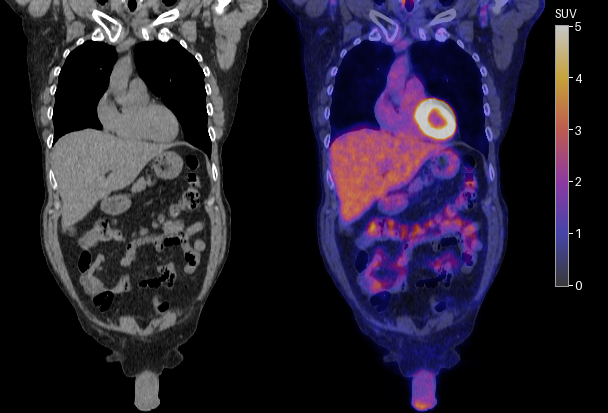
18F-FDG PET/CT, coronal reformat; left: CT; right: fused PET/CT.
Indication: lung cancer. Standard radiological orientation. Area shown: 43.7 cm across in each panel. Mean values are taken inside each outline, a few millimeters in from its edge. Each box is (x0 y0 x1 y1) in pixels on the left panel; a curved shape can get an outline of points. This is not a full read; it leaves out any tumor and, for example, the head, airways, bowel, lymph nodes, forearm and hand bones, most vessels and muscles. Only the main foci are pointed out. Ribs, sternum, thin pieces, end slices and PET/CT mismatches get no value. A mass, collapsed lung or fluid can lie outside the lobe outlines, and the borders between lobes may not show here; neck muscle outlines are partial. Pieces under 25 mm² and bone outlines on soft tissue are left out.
The plane lies in the front part of the trunk.
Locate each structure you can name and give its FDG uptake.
Gallbladder at (67 225 74 234). The liver is at (53 128 165 229), SUVmean about 2.8. Right lower lobe: (53 139 56 143). The right middle lobe is at (53 93 101 138), SUVmean about 0.4. Left upper lobe, (134 40 209 157), SUVmean about 0.4. Right upper lobe, (55 40 116 94), SUVmean about 0.4. Pancreas at (131 178 151 192). The stomach is at (153 151 182 178) and (101 195 130 213), SUVmean about 1.6. Left thyroid lobe: (133 12 143 24). Myocardium, outline 148,102 167,105 174,112 179,123 179,131 174,140 166,141 165,143 151,140 141,131 136,114 138,109, over SUV 5, where the scale ends. Right atrium, (95 91 118 131), SUVmean about 1.7. Left ventricle, (147 109 174 138), SUVmean about 4.2. The right ventricle is at (114 93 147 141), SUVmean about 2.1. The aorta is at (110 56 130 106), SUVmean about 1.8. Pulmonary artery (129 77 146 96): SUVmean about 1.9. The left clavicle is at (153 9 177 24) and (142 28 147 38), SUVmean about 0.5. The right clavicle is at (93 11 120 41), SUVmean about 0.7. The left humerus is at (216 0 230 13). The right ribs are at (92 30 102 41) and (77 39 82 45) and (64 51 68 57) and (54 67 59 75) and (50 86 55 94) and (48 107 52 119) and (47 135 52 147) and (49 170 55 187). Left ribs at (158 28 171 41) and (180 40 185 48) and (195 54 201 61) and (203 67 208 76) and (205 84 210 94) and (206 104 212 115) and (208 128 214 141) and (212 165 216 180).